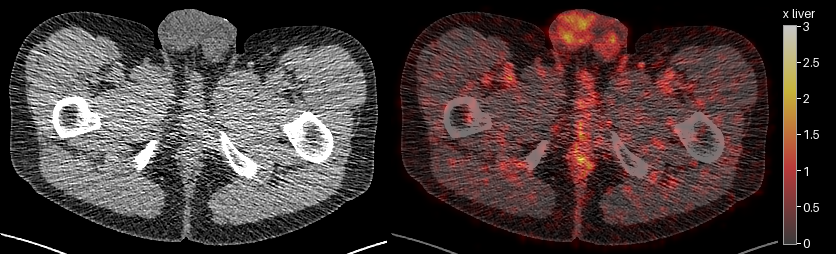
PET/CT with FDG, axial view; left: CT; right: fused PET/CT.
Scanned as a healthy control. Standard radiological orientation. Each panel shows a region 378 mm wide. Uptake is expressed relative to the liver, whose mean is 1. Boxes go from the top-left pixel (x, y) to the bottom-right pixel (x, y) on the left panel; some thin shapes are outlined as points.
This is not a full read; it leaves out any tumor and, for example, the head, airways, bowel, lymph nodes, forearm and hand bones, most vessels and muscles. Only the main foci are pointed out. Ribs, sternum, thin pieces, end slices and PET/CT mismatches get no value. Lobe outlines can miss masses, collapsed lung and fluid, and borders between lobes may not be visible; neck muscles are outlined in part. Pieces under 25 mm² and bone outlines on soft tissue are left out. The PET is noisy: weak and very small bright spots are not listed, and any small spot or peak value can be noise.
Pelvis.
| Structure | Location | Uptake |
|---|---|---|
| left gluteus maximus | (212, 168) to (339, 224) | mean uptake 0.2 times the liver's |
| right gluteus maximus | (41, 148) to (162, 215) | mean uptake 0.2 times the liver's |
| left inferior pubic (ischiopubic) ramus and ischium | outline (220, 131) (225, 132) (241, 154) (259, 165) (254, 176) (250, 178) (236, 173) (221, 148) | mean uptake 0.2 times the liver's |
| right inferior pubic (ischiopubic) ramus and ischium | (133, 140) to (155, 168) | - |
| left femur | (284, 111) to (333, 163) | mean uptake 0.2 times the liver's |
| right femur | (52, 96) to (100, 138) | mean uptake 0.2 times the liver's |